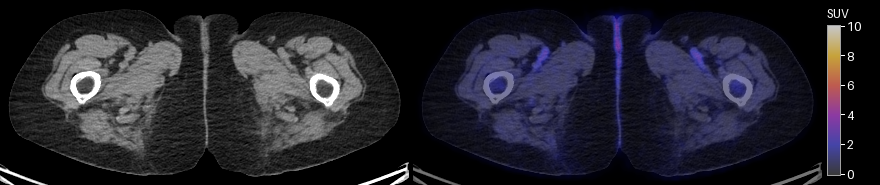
[18F]FDG PET/CT, axial view; left: CT; right: fused PET/CT.
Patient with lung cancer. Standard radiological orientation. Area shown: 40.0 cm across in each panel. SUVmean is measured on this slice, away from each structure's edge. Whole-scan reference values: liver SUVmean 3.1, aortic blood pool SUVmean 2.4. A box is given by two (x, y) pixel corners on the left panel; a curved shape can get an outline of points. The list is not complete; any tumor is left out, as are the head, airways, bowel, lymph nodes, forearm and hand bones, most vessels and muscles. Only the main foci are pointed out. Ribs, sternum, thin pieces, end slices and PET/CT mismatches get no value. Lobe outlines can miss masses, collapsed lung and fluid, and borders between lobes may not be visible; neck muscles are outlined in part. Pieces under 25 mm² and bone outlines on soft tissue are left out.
Level of the upper thighs, below the pelvic bones.
| Structure | Location | Uptake |
|---|---|---|
| left gluteus maximus | (276, 112)-(332, 147) | SUVmean about 0.8 |
| right gluteus maximus | (77, 112)-(140, 149) | SUVmean about 0.8 |
| left femur | (309, 74)-(339, 105) | SUVmean about 1.1 |
| right femur | (70, 71)-(100, 102) | SUVmean about 1.1 |